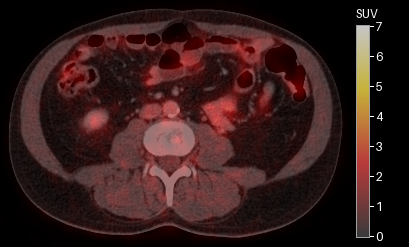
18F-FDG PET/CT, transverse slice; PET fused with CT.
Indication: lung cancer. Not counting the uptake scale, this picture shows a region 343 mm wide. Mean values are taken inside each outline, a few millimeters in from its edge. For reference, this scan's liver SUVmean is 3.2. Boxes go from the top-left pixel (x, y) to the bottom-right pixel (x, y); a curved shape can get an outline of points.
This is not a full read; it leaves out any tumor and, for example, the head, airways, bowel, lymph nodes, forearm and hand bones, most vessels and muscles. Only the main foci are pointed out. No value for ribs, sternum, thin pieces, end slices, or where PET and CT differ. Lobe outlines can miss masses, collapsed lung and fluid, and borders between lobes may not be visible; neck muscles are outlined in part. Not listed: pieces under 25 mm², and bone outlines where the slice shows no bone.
Abdominal level.
Right kidney: (83, 109) to (107, 128). Aorta (163, 100) to (179, 116): mean SUV 1.8, below the liver. IVC (140, 103) to (161, 118): mean SUV 1.7, below the liver. Left paraspinal muscles (177, 174) to (238, 218): mean SUV 0.8. Right paraspinal muscles, (96, 174) to (162, 216), mean SUV 0.8. The left psoas muscle is at (197, 125) to (230, 164), mean SUV 1.0. Right psoas muscle (111, 120) to (144, 164): mean SUV 0.8. The vertebrae (parts of two levels) are at (143, 122) to (193, 155) and (143, 163) to (148, 173) and (191, 165) to (196, 175) and outline (153, 166) (161, 169) (168, 177) (183, 166) (190, 171) (190, 175) (179, 176) (173, 183) (170, 205) (166, 202) (165, 183) (158, 175) (149, 173) (149, 169).